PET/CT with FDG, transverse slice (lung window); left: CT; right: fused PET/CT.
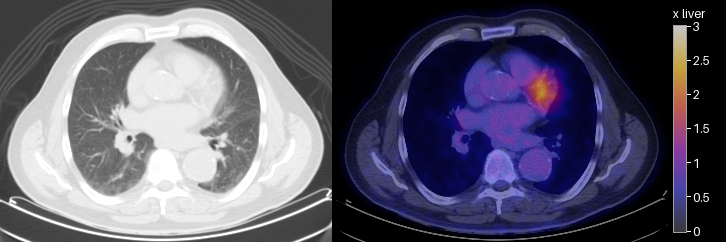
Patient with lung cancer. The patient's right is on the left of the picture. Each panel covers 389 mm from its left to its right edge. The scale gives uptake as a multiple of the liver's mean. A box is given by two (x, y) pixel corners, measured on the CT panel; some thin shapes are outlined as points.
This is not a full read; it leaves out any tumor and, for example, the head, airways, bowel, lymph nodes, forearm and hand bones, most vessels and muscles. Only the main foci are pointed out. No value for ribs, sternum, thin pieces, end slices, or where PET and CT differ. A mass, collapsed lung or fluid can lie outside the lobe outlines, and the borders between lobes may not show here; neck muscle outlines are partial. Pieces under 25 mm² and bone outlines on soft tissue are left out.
Thoracic level.
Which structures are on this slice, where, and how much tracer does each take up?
Left lower lobe (198, 116)-(259, 193): mean uptake 0.4 times the liver's. Right lower lobe, (71, 133)-(156, 196), mean uptake 0.4 times the liver's. Right middle lobe (67, 42)-(154, 144): mean uptake 0.2 times the liver's. Left upper lobe outline (196, 37) (219, 40) (242, 58) (256, 84) (259, 115) (250, 116) (216, 134) (205, 132) (204, 128) (211, 121) (213, 112) (224, 111) (231, 81) (223, 80) (224, 67) (218, 67) (206, 56) (175, 41) (177, 38): mean uptake 0.3 times the liver's. The myocardium is at (197, 83)-(214, 99), peak uptake 2.3 times the liver's mean. The left atrium is at (143, 105)-(195, 138), mean uptake 0.8 times the liver's. Right atrium (127, 63)-(148, 100): mean uptake 0.7 times the liver's. The right ventricle is at (167, 53)-(201, 84), mean uptake 0.8 times the liver's. The aorta is at (182, 149)-(215, 182) and (145, 71)-(174, 100), mean uptake 0.8 times the liver's. Left deep back muscles (167, 198)-(203, 214): mean uptake 0.3 times the liver's. Right deep back muscles (124, 199)-(157, 215): mean uptake 0.3 times the liver's. Left scapula: (259, 140)-(294, 181). Right scapula at outline (37, 153) (56, 172) (60, 180) (70, 186) (70, 189) (62, 186) (53, 174) (42, 168) (36, 159). Sternum: (145, 26)-(178, 39). Vertebrae (parts of two levels), (149, 151)-(179, 183) and (140, 189)-(190, 200) and (161, 200)-(165, 212), mean uptake 0.7 times the liver's. Right ribs at (74, 54)-(89, 75) and (63, 95)-(70, 115) and (63, 137)-(71, 162) and outline (84, 186) (104, 197) (116, 198) (119, 202) (110, 204) (97, 202) (84, 191). Left ribs: (224, 39)-(244, 57) and (259, 89)-(265, 111) and (259, 126)-(266, 146) and outline (255, 163) (258, 164) (257, 169) (245, 189) (230, 200) (220, 201) (244, 179).